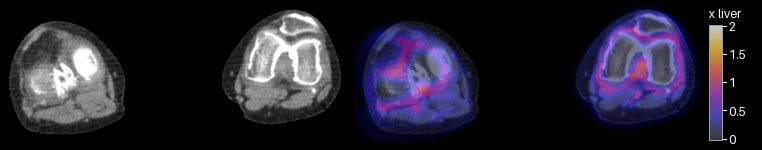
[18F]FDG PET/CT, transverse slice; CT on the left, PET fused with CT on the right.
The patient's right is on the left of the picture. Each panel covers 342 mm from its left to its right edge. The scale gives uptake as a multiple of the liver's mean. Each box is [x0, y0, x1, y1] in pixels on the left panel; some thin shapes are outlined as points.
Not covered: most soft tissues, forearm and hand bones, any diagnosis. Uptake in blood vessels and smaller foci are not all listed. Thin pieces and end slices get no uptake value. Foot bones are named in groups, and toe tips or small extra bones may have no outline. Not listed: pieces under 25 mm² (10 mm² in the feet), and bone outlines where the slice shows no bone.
Knee region.
Anatomy and uptake:
Left femur: [246, 30, 321, 90]; mean uptake 0.1 times the liver's
Right femur: [70, 45, 99, 79] and [31, 70, 44, 86]; mean uptake 0.4 times the liver's
Left patella: [281, 13, 317, 33]; mean uptake 0.1 times the liver's
Right tibia: [33, 62, 77, 99]
Focal uptake in the left knee region, next to the left femur, at [275, 59, 292, 82]: peak uptake 1.1 times the liver's mean. A focus of increased uptake lies at the edge of the right tibia, at [63, 86, 78, 95]; peak uptake 1.1 times the liver's mean. A focus of increased uptake lies in the right knee region, next to the right femur, at [33, 42, 56, 76]; peak uptake 1.0 times the liver's mean. Focal uptake in the left knee region, next to the left femur, at [277, 28, 300, 40]: peak uptake 0.9 times the liver's mean. Focal uptake in the left knee region, next to the left femur, at [311, 34, 322, 40]: peak uptake 0.9 times the liver's mean. There is a focus of increased uptake in the left knee region, next to the left femur (peak uptake 0.9 times the liver's mean), at [324, 48, 326, 59]. Blood vessels and other physiologic uptake can look like this, as can disease.